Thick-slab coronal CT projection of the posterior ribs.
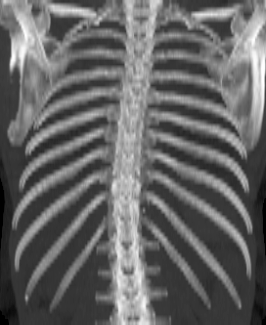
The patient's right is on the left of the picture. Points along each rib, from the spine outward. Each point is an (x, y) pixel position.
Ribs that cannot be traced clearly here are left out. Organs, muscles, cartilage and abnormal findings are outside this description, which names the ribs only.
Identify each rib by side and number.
Left rib 1: (172, 8) (190, 26)
Right rib 2: (69, 33)
Left rib 2: (170, 18) (211, 34)
Right rib 3: (111, 32) (70, 42)
Left rib 3: (169, 37) (190, 37) (209, 43)
Right rib 4: (109, 53) (89, 53)
Left rib 4: (168, 55) (189, 55)
Right rib 5: (108, 72) (87, 76) (65, 80)
Left rib 5: (166, 76) (187, 76) (206, 82)
Right rib 6: (105, 93) (83, 97) (62, 104)
Left rib 6: (162, 97) (183, 99) (203, 105)
Right rib 7: (102, 110) (80, 118) (58, 127)
Left rib 7: (160, 114) (180, 119) (200, 127)
Right rib 8: (100, 131) (77, 143) (55, 152)
Left rib 8: (157, 135) (177, 143) (197, 151)
Right rib 9: (97, 153) (75, 167) (54, 179)
Left rib 9: (155, 155) (175, 166) (195, 175)
Right rib 10: (96, 176) (74, 194) (53, 210)
Left rib 10: (154, 174) (174, 188) (195, 201)
Right rib 11: (95, 201) (74, 225) (55, 249)
Left rib 11: (153, 197) (174, 219) (197, 244)
Right rib 12: (96, 237) (77, 262) (59, 293)
Left rib 12: (154, 229) (177, 258) (201, 291)